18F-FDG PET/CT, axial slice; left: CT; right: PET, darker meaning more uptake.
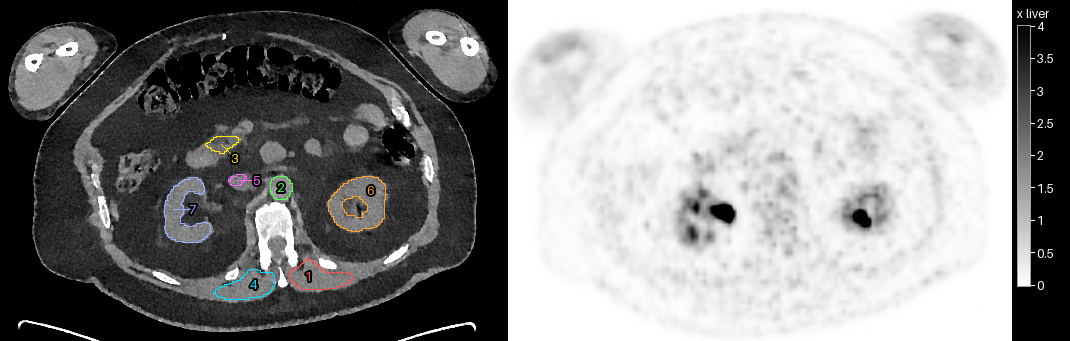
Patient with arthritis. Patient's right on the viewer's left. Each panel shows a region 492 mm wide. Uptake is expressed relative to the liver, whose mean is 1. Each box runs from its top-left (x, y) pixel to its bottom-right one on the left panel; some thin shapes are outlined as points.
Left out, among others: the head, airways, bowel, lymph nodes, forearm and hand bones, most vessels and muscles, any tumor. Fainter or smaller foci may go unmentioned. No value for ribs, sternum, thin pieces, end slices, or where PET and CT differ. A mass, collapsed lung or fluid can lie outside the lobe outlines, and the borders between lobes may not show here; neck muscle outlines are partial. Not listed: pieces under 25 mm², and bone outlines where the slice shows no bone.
Abdominal level.
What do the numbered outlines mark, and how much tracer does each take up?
1: left deep back muscles, mean uptake 0.3 times the liver's
2: aorta, mean uptake 1.1 times the liver's
3: pancreas, mean uptake 0.7 times the liver's
4: right deep back muscles, mean uptake 0.3 times the liver's
5: inferior vena cava
6: left kidney, mean uptake 1.7 times the liver's
7: right kidney, mean uptake 1.5 times the liver's
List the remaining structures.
Liver: (113, 206) to (117, 216)
Vertebrae (parts of two levels): (254, 202) to (298, 268) and (279, 275) to (286, 287); mean uptake 0.9 times the liver's
Right ribs: (98, 197) to (109, 228) and (226, 269) to (239, 279) and (155, 272) to (180, 283)
Left ribs: (404, 112) to (409, 126) and (424, 157) to (432, 182) and (383, 247) to (406, 263) and (319, 258) to (335, 268)
Increased uptake in or close to the left kidney lies at (336, 208) to (363, 229) and (351, 193) to (370, 203); brightest of these: peak above 4 times the liver's mean, the top of the scale. Increased uptake in or close to the right kidney lies at (176, 189) to (199, 214), (178, 225) to (190, 242) and (199, 202) to (227, 224); highest among them: peak above 4 times the liver's mean, the top of the scale.